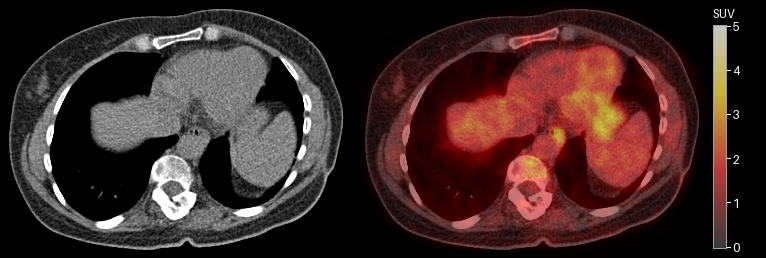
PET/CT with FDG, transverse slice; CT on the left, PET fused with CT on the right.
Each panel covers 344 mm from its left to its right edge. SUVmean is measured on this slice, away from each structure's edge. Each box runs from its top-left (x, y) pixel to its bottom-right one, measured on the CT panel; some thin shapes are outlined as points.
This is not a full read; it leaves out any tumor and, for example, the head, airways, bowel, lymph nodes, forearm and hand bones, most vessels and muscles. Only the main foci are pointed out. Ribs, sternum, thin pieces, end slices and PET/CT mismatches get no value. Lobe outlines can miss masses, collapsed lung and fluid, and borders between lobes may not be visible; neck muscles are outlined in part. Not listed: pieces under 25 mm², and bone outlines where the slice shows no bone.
Lower chest and upper abdomen.
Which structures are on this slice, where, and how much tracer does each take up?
Liver, (90, 97) to (160, 151), SUVmean about 2.2. The left lower lobe is at outline (220, 137) (228, 143) (228, 179) (233, 194) (254, 200) (285, 178) (282, 187) (269, 199) (251, 207) (233, 208) (215, 199) (204, 183) (201, 160) (210, 141) and outline (294, 92) (299, 92) (303, 103) (302, 136) (297, 153) (297, 147) (294, 147) (295, 141) (298, 143) (297, 115) (289, 101) (281, 97), SUVmean about 0.7. Right lower lobe, (50, 104) to (177, 219), SUVmean about 0.6. Right middle lobe (63, 52) to (160, 105): SUVmean about 0.5. The left upper lobe is at (260, 58) to (299, 96), SUVmean about 0.6. Spleen, (232, 112) to (296, 187), SUVmean about 1.8. The stomach is at (235, 107) to (268, 143). Myocardium (204, 47) to (265, 123): SUVmean about 2.3. Right atrium: (170, 97) to (180, 106). Left ventricle (229, 54) to (260, 94): SUVmean about 2.2. Right ventricle, (164, 49) to (237, 99), SUVmean about 1.5. Aorta (177, 135) to (206, 159): SUVmean about 1.6. Inferior vena cava (147, 112) to (180, 136): SUVmean about 1.6. The left deep back muscles are at (186, 206) to (228, 228), SUVmean about 0.9. Right deep back muscles, (127, 204) to (163, 228), SUVmean about 0.8. Sternum at (165, 31) to (194, 45). Vertebrae (parts of two levels) (153, 155) to (191, 199) and (152, 163) to (156, 179) and (173, 192) to (194, 208) and (153, 195) to (177, 221): SUVmean about 2.3. The right ribs are at (55, 86) to (69, 111) and (47, 124) to (52, 142) and (44, 154) to (51, 170) and (53, 183) to (63, 203) and (95, 217) to (122, 228). Left ribs at (281, 58) to (297, 77) and (303, 94) to (309, 110) and (304, 117) to (309, 131) and (298, 144) to (305, 157) and (286, 171) to (296, 185) and (235, 206) to (263, 216).